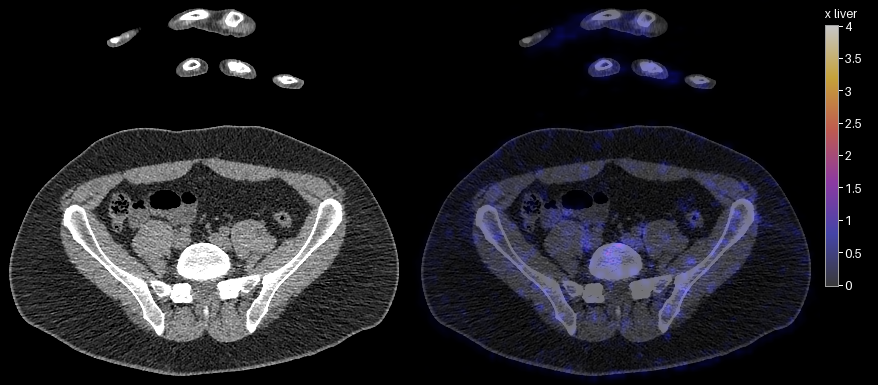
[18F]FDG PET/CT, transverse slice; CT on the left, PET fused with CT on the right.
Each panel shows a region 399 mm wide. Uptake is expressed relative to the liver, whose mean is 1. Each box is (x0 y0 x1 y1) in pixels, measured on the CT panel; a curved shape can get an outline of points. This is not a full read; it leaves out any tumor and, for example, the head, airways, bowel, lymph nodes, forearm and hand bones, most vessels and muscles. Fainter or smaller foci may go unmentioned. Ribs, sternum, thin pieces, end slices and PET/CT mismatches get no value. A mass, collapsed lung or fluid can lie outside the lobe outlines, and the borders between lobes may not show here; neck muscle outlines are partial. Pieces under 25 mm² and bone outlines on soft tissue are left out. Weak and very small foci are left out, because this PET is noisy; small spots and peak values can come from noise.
Pelvis.
| Structure | Location | Uptake |
|---|---|---|
| left iliac artery | (220 226 230 234) | - |
| right iliac artery | (180 226 190 234) | - |
| left iliac vein | (209 233 230 248) | - |
| right iliac vein | (174 233 188 248) | - |
| left deep back muscles | (212 303 244 339) | mean uptake 0.1 times the liver's |
| right deep back muscles | (168 304 202 339) | mean uptake 0.1 times the liver's |
| right gluteus maximus | (129 315 140 325) | - |
| left gluteus medius | outline 338,229 342,230 341,248 330,266 287,305 274,308 272,303 278,290 | mean uptake 0.1 times the liver's |
| right gluteus medius | outline 63,233 67,233 131,293 139,312 131,311 103,291 74,265 64,251 | mean uptake 0.1 times the liver's |
| left iliopsoas | (229 209 316 269) | mean uptake 0.2 times the liver's |
| right iliopsoas | (91 219 171 275) | mean uptake 0.1 times the liver's |
| left ilium | outline 326,198 336,199 341,206 341,222 333,234 274,290 267,311 253,331 249,331 246,313 260,294 263,276 287,264 302,249 311,234 318,207 | mean uptake 0.3 times the liver's |
| right ilium | outline 74,204 82,207 100,249 111,262 147,284 151,298 164,313 164,329 160,334 145,319 131,290 86,251 64,225 64,212 | mean uptake 0.3 times the liver's |
| sacrum | (220 275 260 292) and (151 279 190 297) | mean uptake 0.2 times the liver's |
| vertebra | (177 243 230 278) and (220 289 236 298) and (175 293 191 302) | mean uptake 0.5 times the liver's |